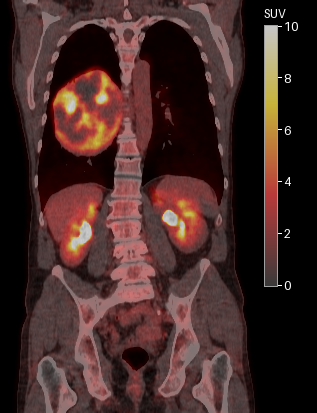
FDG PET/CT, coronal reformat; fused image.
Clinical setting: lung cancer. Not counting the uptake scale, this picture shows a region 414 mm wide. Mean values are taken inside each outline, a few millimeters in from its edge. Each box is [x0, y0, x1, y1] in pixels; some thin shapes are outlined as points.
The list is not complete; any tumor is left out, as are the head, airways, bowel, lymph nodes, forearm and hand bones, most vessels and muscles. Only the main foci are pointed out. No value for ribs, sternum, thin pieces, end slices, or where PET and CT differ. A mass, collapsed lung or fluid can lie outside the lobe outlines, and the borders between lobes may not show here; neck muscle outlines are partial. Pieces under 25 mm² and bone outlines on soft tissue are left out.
The plane lies in the back part of the trunk.
The left kidney is at [158, 204, 207, 252], SUVmean 3.9. Right kidney, [60, 211, 95, 266], SUVmean 6.2. Liver, [46, 185, 101, 242], SUVmean 2.3. Left lower lobe [142, 69, 223, 201]: SUVmean 0.5. Right lower lobe, outline 62,81 68,82 62,83 49,100 52,133 58,147 79,160 91,160 95,156 102,155 114,142 116,144 116,152 111,162 113,165 113,177 111,178 111,187 97,182 75,182 74,184 65,185 51,192 45,200 43,208 41,208 38,167 47,120 49,90 51,89 51,84 61,83 and [107, 62, 119, 87], SUVmean 0.6. Left upper lobe, [140, 21, 205, 87], SUVmean 0.3. Right upper lobe [53, 25, 116, 82]: SUVmean 0.3. The spleen is at [156, 176, 216, 217], SUVmean 2.1. Aorta [133, 60, 151, 150]: SUVmean 1.6. Left deep back muscles, [130, 0, 147, 17], SUVmean 0.7. Right deep back muscles, [104, 0, 122, 22], SUVmean 0.8. The left gluteus medius is at [198, 267, 238, 347], SUVmean 0.6. Right gluteus medius, [31, 276, 69, 361], SUVmean 0.6. The left gluteus minimus is at outline 194,308 201,328 210,339 211,347 206,347 197,335 194,322 192,321, SUVmean 0.8. Right gluteus minimus at outline 74,316 77,322 77,328 75,330 72,345 64,354 57,354 58,351 69,342 73,335 71,322. The left psoas is at [142, 197, 173, 268], SUVmean 0.7. Left iliacus, [174, 269, 196, 294], SUVmean 0.7. The right psoas is at [87, 204, 108, 273], SUVmean 0.6. Right iliopsoas, [65, 271, 94, 296], SUVmean 0.6. Left ilium, acetabulum and ischium, outline 203,258 208,260 209,264 196,288 189,309 190,324 198,343 198,349 183,369 184,379 179,391 169,396 162,396 158,391 158,387 169,372 170,355 176,333 176,325 170,307 172,297 185,297 197,284 200,277 200,262, SUVmean 1.3. Right hip bone outline 54,265 58,265 63,278 78,297 81,299 94,297 95,308 99,317 91,327 91,335 99,362 100,377 104,386 110,392 107,398 103,400 89,393 83,373 84,369 75,359 75,344 79,335 79,311 68,290 53,275 52,269: SUVmean 1.4. The sacrum is at [96, 283, 153, 315], SUVmean 1.9. Left femur [192, 351, 231, 412]: SUVmean 0.8. Right femur, [37, 357, 75, 412], SUVmean 0.6. Left scapula, outline 201,0 207,7 210,20 220,28 223,35 232,67 231,85 221,53 213,39 206,19 199,11 189,8 189,5 196,4, SUVmean 0.9. The right scapula is at outline 42,11 45,11 47,12 47,13 48,14 50,14 51,16 59,16 59,18 58,20 56,20 55,22 53,22 52,24 49,24 47,26 45,31 42,35 42,38 41,39 41,45 39,49 39,52 37,54 37,59 34,65 34,69 33,70 33,87 32,88 32,97 33,98 33,108 30,108 28,104 28,102 27,101 27,79 29,76 29,74 34,64 34,62 35,61 35,58 37,55 37,51 38,50 38,47 40,45 40,39 42,36 42,33 43,32 43,23 42,22 and [23, 0, 38, 4], SUVmean 0.8. The vertebrae (parts of 15 levels) are at [124, 0, 127, 6] and [123, 9, 130, 20] and [106, 16, 147, 32] and [116, 32, 138, 50] and [119, 51, 136, 66] and [120, 65, 132, 80] and [123, 81, 128, 83] and [119, 123, 133, 136] and [117, 139, 138, 155] and [115, 158, 140, 175] and [111, 178, 140, 196] and [107, 200, 139, 219] and [108, 220, 139, 240] and [113, 241, 146, 261] and [111, 262, 154, 284], SUVmean 1.9. Right ribs at outline 95,19 103,19 105,21 105,27 96,24 85,24 70,31 70,28 77,23 88,23 89,21 94,21 and [110, 33, 116, 39] and [57, 37, 64, 46] and [51, 53, 57, 62] and [46, 72, 52, 82] and [43, 91, 48, 103] and [42, 114, 45, 126] and [38, 141, 41, 152] and [35, 176, 37, 187] and [39, 213, 42, 226]. Left ribs: [148, 16, 161, 24] and [173, 19, 188, 27] and [139, 32, 144, 41] and [194, 37, 200, 45] and [201, 53, 206, 62] and [205, 72, 210, 82] and [209, 93, 214, 104] and [214, 118, 219, 129] and [218, 144, 221, 154] and [224, 179, 227, 189] and [216, 214, 221, 224].
Increased uptake in or close to the left kidney lies at [154, 193, 160, 203] and [161, 199, 196, 242]; highest among them: peak above SUV 10, the top of the scale. On PET there is increased uptake at [65, 202, 94, 256], in or next to the right kidney (peak above SUV 10, the top of the scale).
Increased uptake in the chest, right of the midline, next to the right lower lobe covers [51, 67, 121, 152] (peak above SUV 10, the top of the scale).